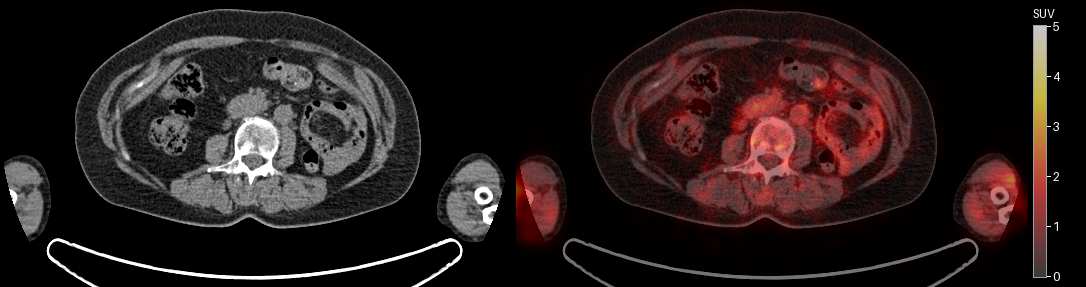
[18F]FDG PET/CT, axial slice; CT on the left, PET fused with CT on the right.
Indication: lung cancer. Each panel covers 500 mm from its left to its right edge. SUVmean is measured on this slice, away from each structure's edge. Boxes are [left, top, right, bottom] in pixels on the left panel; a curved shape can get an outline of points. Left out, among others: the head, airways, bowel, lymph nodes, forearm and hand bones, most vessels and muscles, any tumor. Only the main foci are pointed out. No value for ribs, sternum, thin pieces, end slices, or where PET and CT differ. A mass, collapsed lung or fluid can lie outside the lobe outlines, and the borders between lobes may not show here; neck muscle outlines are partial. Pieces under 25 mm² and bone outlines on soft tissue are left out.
Abdominal level.
Anatomy and uptake:
- IVC: [232, 109, 251, 116]
- Left paraspinal muscles: [255, 179, 319, 212]; mean SUV 0.8
- Right paraspinal muscles: [175, 176, 245, 210]; mean SUV 0.8
- Left psoas muscle: [280, 129, 294, 165]; mean SUV 0.7
- Right psoas muscle: [206, 134, 227, 162]; mean SUV 1.0
- Vertebra: [208, 117, 279, 182]; mean SUV 1.6